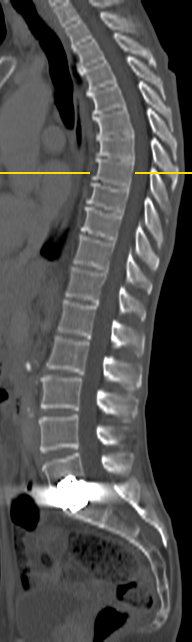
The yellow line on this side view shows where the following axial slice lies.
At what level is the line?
Level: T8.
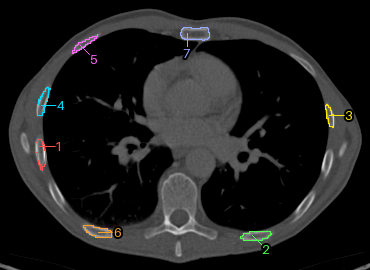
Axial CT, bone window.
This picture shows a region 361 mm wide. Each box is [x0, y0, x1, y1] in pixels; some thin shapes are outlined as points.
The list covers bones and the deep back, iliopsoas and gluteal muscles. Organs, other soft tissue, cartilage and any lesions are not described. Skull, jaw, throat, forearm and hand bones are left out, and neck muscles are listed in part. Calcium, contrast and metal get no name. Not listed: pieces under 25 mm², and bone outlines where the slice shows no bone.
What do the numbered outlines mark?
1: right 6th rib
2: left 8th rib
3: left 5th rib
4: right 5th rib
5: right 4th rib
6: right 8th rib
7: sternum
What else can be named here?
Part of T7: [175, 241, 181, 255]
T8 vertebra: [145, 173, 216, 238]
Left 4th rib: [291, 54, 315, 77]
Left 6th rib: [322, 150, 331, 178]
Left 7th rib: [292, 191, 313, 221]
Right 7th rib: [49, 182, 65, 212]
Left scapula: [339, 144, 345, 155]
Right scapula: [21, 134, 29, 151]
Left deep back muscles: [183, 235, 225, 254]
Right deep back muscles: [132, 235, 173, 254]